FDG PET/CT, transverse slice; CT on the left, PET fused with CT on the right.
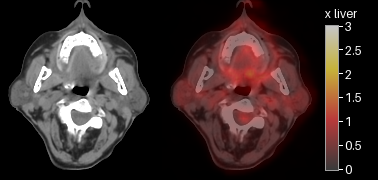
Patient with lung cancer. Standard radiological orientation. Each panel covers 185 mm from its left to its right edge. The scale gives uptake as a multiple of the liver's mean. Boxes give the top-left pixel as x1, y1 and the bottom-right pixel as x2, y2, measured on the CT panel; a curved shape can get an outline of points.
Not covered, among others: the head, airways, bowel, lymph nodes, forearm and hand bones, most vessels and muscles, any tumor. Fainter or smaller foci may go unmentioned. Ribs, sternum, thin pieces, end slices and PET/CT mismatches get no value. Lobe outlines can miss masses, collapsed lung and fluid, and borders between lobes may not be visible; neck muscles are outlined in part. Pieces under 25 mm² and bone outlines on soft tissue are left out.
Level of the upper cervical spine.
Structures:
- Cervical vertebrae (parts of two levels): x1=57 y1=99 x2=94 y2=134 and x1=99 y1=110 x2=104 y2=115 and x1=91 y1=117 x2=101 y2=127